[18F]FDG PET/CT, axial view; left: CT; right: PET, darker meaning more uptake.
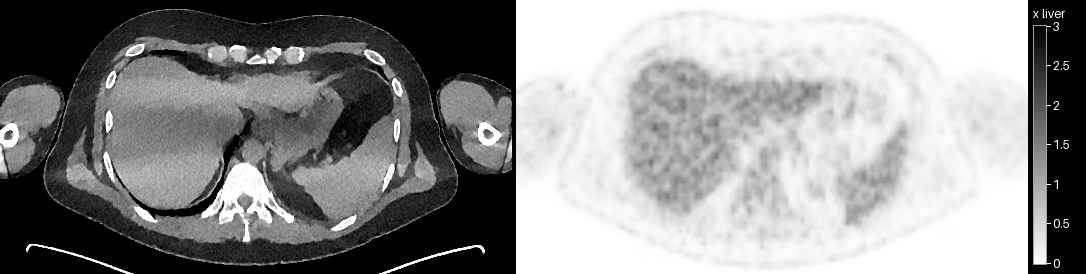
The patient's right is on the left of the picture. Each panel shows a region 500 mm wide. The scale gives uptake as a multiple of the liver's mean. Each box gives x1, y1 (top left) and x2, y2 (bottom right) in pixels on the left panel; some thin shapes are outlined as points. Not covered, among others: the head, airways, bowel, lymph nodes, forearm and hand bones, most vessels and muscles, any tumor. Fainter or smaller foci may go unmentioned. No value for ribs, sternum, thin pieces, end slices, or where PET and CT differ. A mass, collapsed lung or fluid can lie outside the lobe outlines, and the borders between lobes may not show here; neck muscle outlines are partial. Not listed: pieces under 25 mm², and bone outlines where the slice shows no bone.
Level of the lung bases and upper abdomen.
Outlined structures:
- Left adrenal gland: x1=273 y1=165 x2=278 y2=170
- Liver: x1=110 y1=55 x2=320 y2=207; here 1.0 times the whole liver's mean
- Right lower lobe: outline 219,184 214,200 205,209 198,212 189,215 178,215 177,213 163,215 149,210 189,210 206,201 and x1=226 y1=148 x2=231 y2=160
- Spleen: x1=295 y1=116 x2=392 y2=220; mean uptake 0.8 times the liver's
- Stomach: x1=272 y1=84 x2=343 y2=166; mean uptake 0.4 times the liver's
- Aorta: x1=241 y1=139 x2=263 y2=163; mean uptake 0.8 times the liver's
- Inferior vena cava: x1=216 y1=123 x2=233 y2=139; mean uptake 0.8 times the liver's
- Portal and splenic vein: x1=327 y1=156 x2=332 y2=161
- Left deep back muscles: x1=251 y1=219 x2=316 y2=241; mean uptake 0.3 times the liver's
- Right deep back muscles: x1=178 y1=217 x2=242 y2=238; mean uptake 0.2 times the liver's
- Left humerus: x1=477 y1=122 x2=501 y2=144; mean uptake 0.2 times the liver's
- Right humerus: x1=0 y1=122 x2=17 y2=146; mean uptake 0.2 times the liver's
- Sternum: x1=247 y1=55 x2=265 y2=63
- Vertebrae (parts of two levels): x1=219 y1=164 x2=271 y2=223 and x1=242 y1=225 x2=248 y2=241; mean uptake 0.7 times the liver's
- Right ribs: x1=126 y1=43 x2=143 y2=55 and x1=106 y1=71 x2=114 y2=87 and x1=106 y1=111 x2=111 y2=132 and x1=104 y1=153 x2=113 y2=179 and x1=203 y1=193 x2=223 y2=216 and x1=135 y1=207 x2=156 y2=221
- Left ribs: x1=365 y1=50 x2=384 y2=64 and x1=392 y1=79 x2=402 y2=96 and x1=394 y1=120 x2=399 y2=141 and x1=383 y1=165 x2=393 y2=190 and x1=265 y1=193 x2=293 y2=221 and x1=331 y1=216 x2=354 y2=230